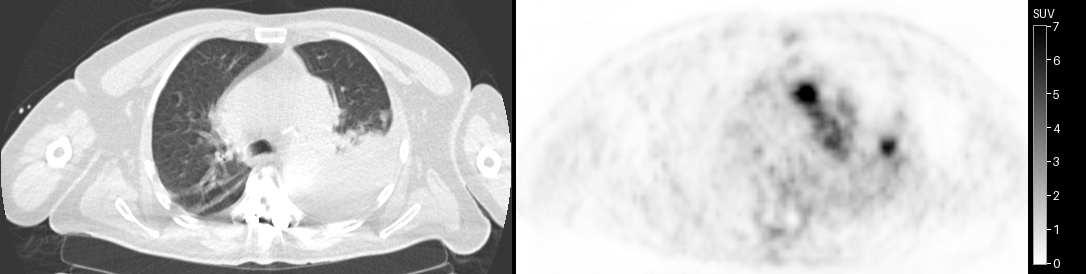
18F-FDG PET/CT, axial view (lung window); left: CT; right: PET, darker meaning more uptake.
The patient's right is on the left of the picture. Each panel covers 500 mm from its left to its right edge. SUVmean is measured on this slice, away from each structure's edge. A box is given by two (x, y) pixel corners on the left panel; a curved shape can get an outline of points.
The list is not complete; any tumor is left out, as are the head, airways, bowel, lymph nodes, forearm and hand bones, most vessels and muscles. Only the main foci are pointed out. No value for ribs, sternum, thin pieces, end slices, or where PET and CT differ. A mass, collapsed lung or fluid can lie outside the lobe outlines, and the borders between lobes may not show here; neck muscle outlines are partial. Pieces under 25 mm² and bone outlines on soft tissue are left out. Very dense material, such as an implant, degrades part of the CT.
Thoracic level.
[{"structure": "right lower lobe", "location": "(172, 190)-(238, 220)"}, {"structure": "left upper lobe", "location": "(294, 40)-(391, 126) and (387, 123)-(397, 155)", "uptake": "SUVmean 0.3"}, {"structure": "right upper lobe", "location": "(152, 38)-(270, 208)", "uptake": "SUVmean 0.4"}, {"structure": "aorta", "location": "(283, 138)-(320, 186) and (234, 82)-(272, 117)", "uptake": "SUVmean 1.4"}, {"structure": "pulmonary artery", "location": "(308, 130)-(313, 136)"}, {"structure": "left deep back muscles", "location": "(291, 235)-(302, 242)"}, {"structure": "right deep back muscles", "location": "(220, 226)-(256, 242)", "uptake": "SUVmean 0.8"}, {"structure": "left humerus", "location": "(477, 146)-(500, 177)", "uptake": "SUVmean 0.5"}, {"structure": "right humerus", "location": "(47, 136)-(71, 167)", "uptake": "SUVmean 0.4"}, {"structure": "left scapula", "location": "outline (415, 204) (420, 205) (419, 209) (408, 221) (386, 236) (381, 235) (382, 231) (401, 218)"}, {"structure": "right scapula", "location": "outline (119, 198) (123, 200) (140, 224) (157, 231) (159, 235) (152, 236) (135, 221) (125, 217) (116, 206) (116, 200)"}, {"structure": "sternum", "location": "(255, 28)-(285, 42)"}, {"structure": "vertebra", "location": "(252, 168)-(277, 214)"}, {"structure": "right ribs", "location": "outline (188, 47) (187, 51) (180, 56) (176, 65) (166, 76) (165, 82) (154, 101) (153, 111) (150, 116) (147, 116) (155, 90) (163, 79) (164, 73) (172, 65) (175, 58) and (146, 161)-(154, 179) and (157, 193)-(170, 208) and (235, 194)-(246, 210) and (175, 217)-(200, 226)"}, {"structure": "left ribs", "location": "(332, 33)-(380, 74) and (400, 141)-(407, 162) and (378, 184)-(393, 205) and (294, 208)-(299, 216) and (328, 221)-(360, 231)"}]
Increased uptake in the chest, left of the midline, next to the aorta covers (272, 79)-(339, 161) (peak above SUV 7, the top of the scale). Focal uptake in the chest, left of the midline, at (362, 136)-(386, 171): peak SUV 6.7 in this picture.